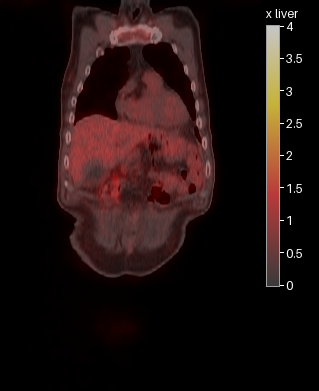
18F-FDG PET/CT, coronal reformat; fused image.
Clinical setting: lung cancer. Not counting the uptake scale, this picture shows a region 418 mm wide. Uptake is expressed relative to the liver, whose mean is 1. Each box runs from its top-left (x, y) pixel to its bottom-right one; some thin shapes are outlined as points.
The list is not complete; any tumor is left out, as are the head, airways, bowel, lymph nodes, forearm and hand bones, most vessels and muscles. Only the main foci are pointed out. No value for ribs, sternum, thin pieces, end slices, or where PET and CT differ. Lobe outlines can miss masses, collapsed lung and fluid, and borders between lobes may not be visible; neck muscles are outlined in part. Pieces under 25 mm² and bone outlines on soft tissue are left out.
The plane lies in the front part of the trunk.
Outlined structures:
Gallbladder: (83, 166) to (109, 187); about 0.4 x liver
Liver: (70, 116) to (159, 187); mean uptake on this slice 0.9 times the whole liver's mean
Lower lobe of the left lung: (195, 128) to (200, 140)
Middle lobe of the right lung: (76, 84) to (117, 118); about 0.2 x liver
Upper lobe of the left lung: outline (150, 44) (153, 44) (154, 47) (156, 44) (168, 44) (169, 47) (172, 47) (173, 55) (179, 59) (184, 74) (187, 80) (190, 81) (190, 90) (194, 100) (194, 118) (188, 112) (187, 103) (181, 94) (171, 87) (171, 84) (165, 80) (161, 72) (157, 71) (155, 66) (152, 65) (150, 59) (145, 58) (144, 47) (149, 47); about 0.2 x liver
Upper lobe of the right lung: (84, 47) to (127, 87); about 0.2 x liver
Pancreas: (121, 150) to (140, 171)
Stomach with its contents: (147, 131) to (185, 152); about 0.8 x liver
Heart muscle: outline (166, 91) (176, 94) (177, 97) (183, 100) (189, 116) (184, 124) (163, 124) (155, 115) (156, 100)
Right atrium: (114, 84) to (130, 115); about 0.5 x liver
Left ventricle: (163, 97) to (184, 121); about 0.7 x liver
Right ventricle: (128, 75) to (165, 124); about 0.7 x liver
Pulmonary artery: (147, 72) to (153, 74)
Sternum: (115, 25) to (152, 46)
Right ribs: (97, 50) to (102, 55) and (86, 66) to (89, 74) and (78, 84) to (82, 93) and (72, 97) to (75, 105) and (69, 113) to (73, 121) and (66, 131) to (69, 143) and (65, 156) to (67, 168)
Left ribs: (172, 44) to (176, 52) and (184, 66) to (187, 74) and (191, 81) to (194, 90) and (195, 100) to (198, 112) and (196, 119) to (201, 127) and (202, 138) to (206, 149) and (206, 163) to (209, 174)